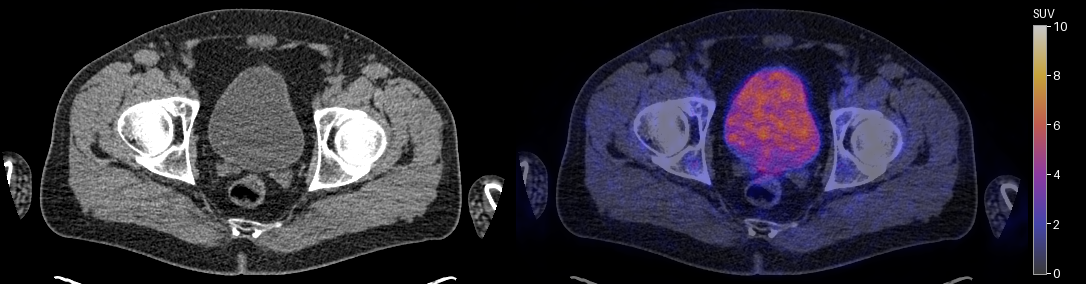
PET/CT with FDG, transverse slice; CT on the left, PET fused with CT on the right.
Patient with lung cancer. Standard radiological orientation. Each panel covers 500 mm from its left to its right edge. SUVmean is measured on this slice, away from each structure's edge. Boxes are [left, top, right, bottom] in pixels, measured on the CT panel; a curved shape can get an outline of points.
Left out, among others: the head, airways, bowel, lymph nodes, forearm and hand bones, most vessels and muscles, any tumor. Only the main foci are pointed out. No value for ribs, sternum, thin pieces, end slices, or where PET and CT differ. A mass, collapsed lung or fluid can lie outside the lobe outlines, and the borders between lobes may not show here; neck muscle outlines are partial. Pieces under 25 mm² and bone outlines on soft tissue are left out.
Pelvis.
On this slice:
Bladder: [209, 67, 303, 169]; SUV up to 6.9 here
Left external iliac or femoral artery: [332, 82, 340, 92]
Right external iliac or femoral artery: [171, 69, 179, 81]
Left external iliac or femoral vein: [321, 88, 333, 102]
Right external iliac or femoral vein: [178, 76, 190, 90]
Left gluteus maximus: [266, 168, 436, 250]; mean SUV 0.8
Right gluteus maximus: [74, 165, 219, 244]; mean SUV 0.7
Left gluteus medius: [395, 94, 437, 175]; mean SUV 0.8
Right gluteus medius: [71, 86, 102, 164]; mean SUV 0.9
Left gluteus minimus: [381, 97, 407, 167]; mean SUV 0.9
Right gluteus minimus: [98, 117, 128, 159]; mean SUV 0.8
Left iliopsoas muscle: [332, 71, 379, 107]; mean SUV 1.1
Right iliopsoas muscle: [141, 68, 174, 93]; mean SUV 0.7
Left pelvic bone around the acetabulum: [309, 106, 373, 190]; mean SUV 1.3
Right pelvic bone around the acetabulum: [137, 96, 199, 184]; mean SUV 1.4
Sacrum: [229, 219, 279, 236]
Left femur: [335, 117, 386, 164]; mean SUV 0.6
Right femur: [117, 101, 172, 156]; mean SUV 0.8